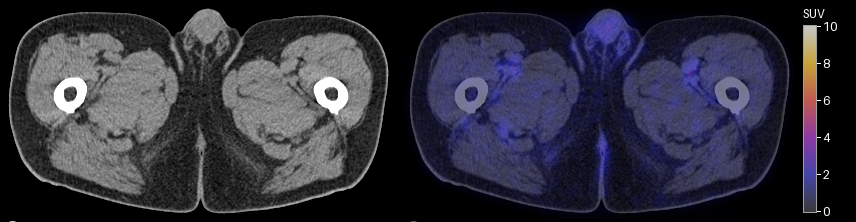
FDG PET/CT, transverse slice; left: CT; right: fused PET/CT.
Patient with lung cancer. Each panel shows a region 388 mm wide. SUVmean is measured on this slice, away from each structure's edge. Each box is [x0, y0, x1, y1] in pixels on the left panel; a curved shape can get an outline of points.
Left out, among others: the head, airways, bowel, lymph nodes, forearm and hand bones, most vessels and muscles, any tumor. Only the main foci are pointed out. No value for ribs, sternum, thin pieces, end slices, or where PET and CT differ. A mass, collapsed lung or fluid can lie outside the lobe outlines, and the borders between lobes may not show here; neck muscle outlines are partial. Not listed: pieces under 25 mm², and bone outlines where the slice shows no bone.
Upper thighs.
The left gluteus maximus is at [280, 127, 338, 185], mean SUV 0.7. Right gluteus maximus, [57, 127, 137, 189], mean SUV 0.8. Left femur [314, 76, 347, 113]: mean SUV 0.7. Right femur, [54, 77, 86, 112], mean SUV 0.8.